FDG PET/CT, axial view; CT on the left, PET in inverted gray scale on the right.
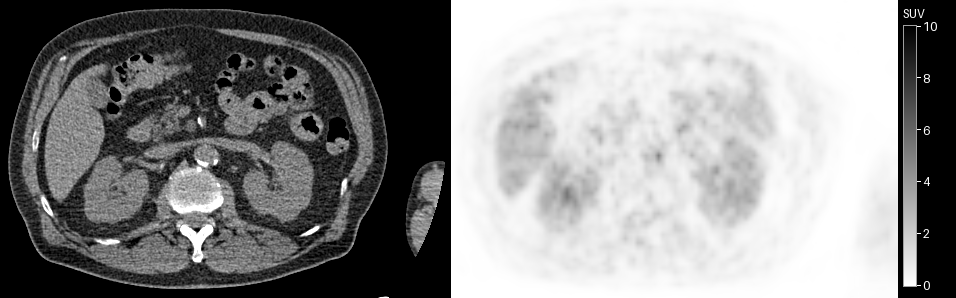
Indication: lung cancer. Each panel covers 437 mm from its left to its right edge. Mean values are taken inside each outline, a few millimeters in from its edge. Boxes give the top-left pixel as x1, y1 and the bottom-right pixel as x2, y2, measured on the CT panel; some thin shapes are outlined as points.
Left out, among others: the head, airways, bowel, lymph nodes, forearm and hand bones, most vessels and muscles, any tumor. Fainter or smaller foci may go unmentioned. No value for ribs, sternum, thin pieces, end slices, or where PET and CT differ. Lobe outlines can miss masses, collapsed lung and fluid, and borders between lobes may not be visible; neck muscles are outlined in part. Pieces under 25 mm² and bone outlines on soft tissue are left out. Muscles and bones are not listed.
Abdomen.
Anatomy and uptake:
Gallbladder: x1=86 y1=77 x2=108 y2=107; SUVmean about 1.8
Left kidney: x1=243 y1=141 x2=312 y2=220; SUVmean about 2.6
Right kidney: x1=84 y1=155 x2=148 y2=222; SUVmean about 2.8
Liver: x1=44 y1=64 x2=106 y2=200; SUVmean about 2.5
Pancreas: x1=150 y1=104 x2=180 y2=134; SUVmean about 1.5
Aorta: x1=193 y1=144 x2=217 y2=165; SUVmean about 2.7
Inferior vena cava: x1=150 y1=143 x2=177 y2=157; SUVmean about 1.0
Increased uptake in or close to the right kidney lies at x1=111 y1=187 x2=122 y2=201; peak SUV 5.3 in this picture.